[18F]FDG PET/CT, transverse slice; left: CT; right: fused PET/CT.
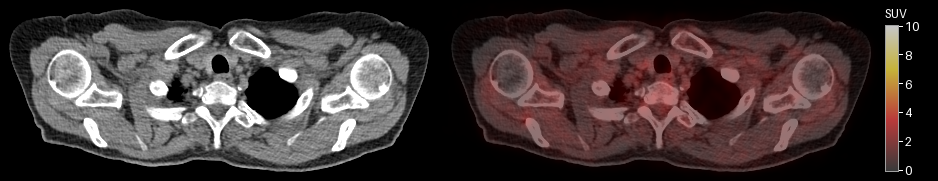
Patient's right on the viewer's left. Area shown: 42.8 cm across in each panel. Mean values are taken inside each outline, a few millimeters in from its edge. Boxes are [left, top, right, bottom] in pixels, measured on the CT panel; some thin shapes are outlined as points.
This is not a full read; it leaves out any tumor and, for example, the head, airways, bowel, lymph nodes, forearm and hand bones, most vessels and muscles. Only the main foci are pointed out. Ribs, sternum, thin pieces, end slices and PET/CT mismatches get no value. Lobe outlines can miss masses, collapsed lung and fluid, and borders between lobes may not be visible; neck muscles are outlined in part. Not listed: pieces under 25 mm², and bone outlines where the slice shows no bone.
Level of the thoracic inlet.
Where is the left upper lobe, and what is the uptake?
At [247, 69, 295, 117]; SUVmean 0.6.
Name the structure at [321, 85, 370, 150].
Left scapula, SUVmean 1.2.
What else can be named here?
Left deep back muscles: [222, 123, 252, 145]; SUVmean 1.1
Right clavicle: [164, 34, 204, 59]; SUVmean 1.1
Right ribs: [150, 81, 168, 94] and [150, 109, 180, 119]
Left thyroid lobe: [217, 50, 237, 67]
Right humerus: [48, 49, 90, 99]; SUVmean 0.6
Right deep back muscles: [182, 120, 209, 142]; SUVmean 1.0
Right scapula: [73, 83, 121, 107] and [84, 118, 106, 146]; SUVmean 1.2
Vertebrae (parts of two levels): [202, 81, 235, 104] and [196, 106, 208, 111] and [225, 108, 252, 127] and outline 199,111 208,112 215,120 221,120 225,115 231,115 218,134 220,140 218,147 215,147 215,132 212,126 204,117 199,116 and [182, 112, 195, 122]; SUVmean 1.9
Right thyroid lobe: [202, 50, 216, 72]
Left ribs: [279, 69, 295, 82] and [285, 89, 311, 117] and [238, 101, 266, 124]
Right upper lobe: [170, 83, 181, 99]
Left humerus: [350, 53, 391, 101]; SUVmean 0.8
Left clavicle: [231, 32, 271, 57]; SUVmean 1.3